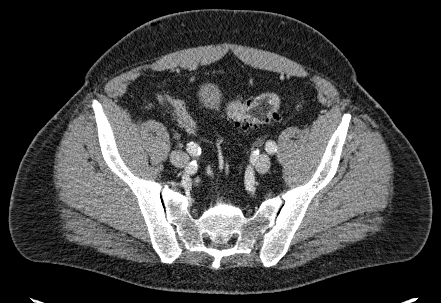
CT, axial slice, soft-tissue window.
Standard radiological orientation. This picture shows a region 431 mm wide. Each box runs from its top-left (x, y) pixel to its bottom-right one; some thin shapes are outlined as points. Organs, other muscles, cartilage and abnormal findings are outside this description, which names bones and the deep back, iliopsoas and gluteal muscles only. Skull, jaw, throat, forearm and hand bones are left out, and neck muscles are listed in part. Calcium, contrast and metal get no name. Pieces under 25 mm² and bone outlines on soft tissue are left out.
Pelvic level.
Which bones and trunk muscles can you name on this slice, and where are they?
[{"structure": "left ilium", "location": "outline (346, 113) (351, 113) (351, 118) (334, 177) (312, 196) (285, 255) (277, 263) (266, 266) (260, 257) (261, 248) (286, 203) (284, 196) (312, 177)"}, {"structure": "right ilium", "location": "outline (94, 100) (100, 104) (122, 160) (140, 178) (156, 182) (160, 187) (163, 214) (173, 229) (180, 250) (171, 263) (161, 261) (155, 252) (137, 196) (104, 160) (91, 106)"}, {"structure": "sacrum", "location": "(161, 189) to (280, 266)"}, {"structure": "left deep back muscles", "location": "(228, 256) to (250, 266)"}, {"structure": "right deep back muscles", "location": "(185, 251) to (210, 264)"}, {"structure": "left gluteus maximus", "location": "outline (359, 219) (372, 219) (376, 222) (376, 229) (338, 249) (301, 263) (289, 263) (289, 257) (303, 245)"}, {"structure": "right gluteus maximus", "location": "outline (63, 210) (78, 214) (131, 242) (147, 251) (150, 258) (135, 261) (75, 241) (63, 229) (60, 216)"}, {"structure": "left gluteus medius", "location": "(299, 134) to (388, 236)"}, {"structure": "right gluteus medius", "location": "(55, 127) to (144, 233)"}, {"structure": "left gluteus minimus", "location": "outline (351, 125) (364, 128) (367, 135) (341, 181) (327, 192) (320, 193) (336, 173) (346, 131)"}, {"structure": "right gluteus minimus", "location": "outline (85, 116) (93, 122) (94, 135) (105, 163) (121, 183) (103, 175) (89, 156) (80, 136) (80, 120)"}, {"structure": "left iliopsoas", "location": "(277, 107) to (342, 186)"}, {"structure": "right iliopsoas", "location": "(106, 104) to (168, 178)"}]